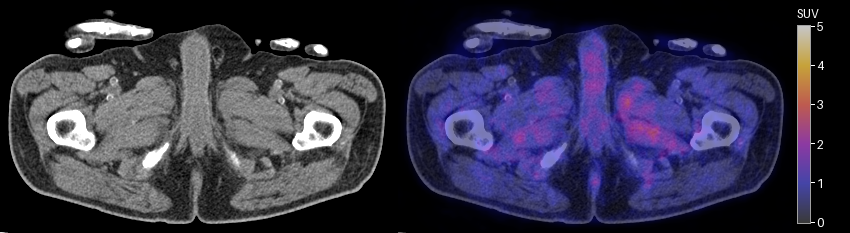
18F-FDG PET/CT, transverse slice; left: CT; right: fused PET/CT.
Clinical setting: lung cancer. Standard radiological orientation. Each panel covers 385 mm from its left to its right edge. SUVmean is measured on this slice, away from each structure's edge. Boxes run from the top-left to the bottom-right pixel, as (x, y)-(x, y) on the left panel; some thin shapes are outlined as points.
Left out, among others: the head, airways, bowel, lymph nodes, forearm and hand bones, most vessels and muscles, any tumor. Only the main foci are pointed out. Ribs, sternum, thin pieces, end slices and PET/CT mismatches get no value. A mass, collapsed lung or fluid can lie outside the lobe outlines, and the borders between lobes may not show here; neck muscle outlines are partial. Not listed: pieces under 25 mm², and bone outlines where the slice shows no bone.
Pelvis.
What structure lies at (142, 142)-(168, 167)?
Right inferior pubic (ischiopubic) ramus and ischium.
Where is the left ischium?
At (231, 154)-(238, 163).
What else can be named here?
Right gluteus maximus: (48, 157)-(165, 209); SUVmean about 0.7
Left gluteus maximus: (236, 159)-(338, 207); SUVmean about 0.7
Left femur: (293, 111)-(341, 150); SUVmean about 0.7
Right femur: (47, 110)-(93, 150); SUVmean about 0.7